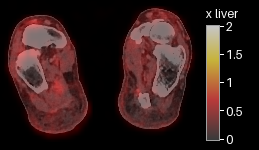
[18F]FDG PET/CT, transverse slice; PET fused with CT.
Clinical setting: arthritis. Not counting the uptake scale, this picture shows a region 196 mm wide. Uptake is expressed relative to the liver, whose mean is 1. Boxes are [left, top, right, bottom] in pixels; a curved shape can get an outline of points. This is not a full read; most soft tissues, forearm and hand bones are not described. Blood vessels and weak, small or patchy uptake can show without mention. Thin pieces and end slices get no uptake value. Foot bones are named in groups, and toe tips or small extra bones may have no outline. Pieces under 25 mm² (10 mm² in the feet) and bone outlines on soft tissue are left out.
Ankle or foot level.
Left tarsal bones, [132, 18, 186, 96] and [138, 92, 151, 108], mean uptake 0.1 times the liver's. Right tarsal bones, [16, 25, 65, 93], mean uptake 0.2 times the liver's.